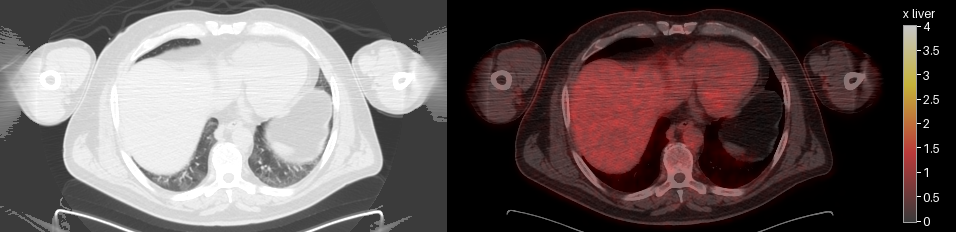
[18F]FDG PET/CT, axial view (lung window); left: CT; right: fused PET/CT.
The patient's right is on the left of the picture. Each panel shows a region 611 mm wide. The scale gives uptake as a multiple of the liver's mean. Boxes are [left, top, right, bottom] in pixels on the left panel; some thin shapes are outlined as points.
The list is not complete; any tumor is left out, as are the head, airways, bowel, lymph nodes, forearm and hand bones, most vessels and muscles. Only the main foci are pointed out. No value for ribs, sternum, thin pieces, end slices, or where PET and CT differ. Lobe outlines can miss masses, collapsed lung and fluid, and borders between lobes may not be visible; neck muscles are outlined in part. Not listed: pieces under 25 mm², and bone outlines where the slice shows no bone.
Lower chest and upper abdomen.
Structures:
Liver: [120, 60, 212, 172]; here 1.1 times the whole liver's mean
Left lower lobe: outline 331,116 332,127 322,155 311,171 298,182 284,187 272,187 262,183 252,173 247,159 254,145 256,127 261,122 270,120 266,129 266,139 273,151 287,161 301,163 310,161 322,151; mean uptake 0.3 times the liver's
Right lower lobe: outline 210,118 217,121 212,132 215,142 208,154 207,173 196,186 182,191 169,190 154,183 139,169 136,164 158,175 178,172 190,161 204,124; mean uptake 0.3 times the liver's
Right middle lobe: outline 175,39 196,39 200,44 168,50 136,62 138,57
Left upper lobe: [314, 70, 330, 95]
Spleen: [274, 143, 290, 152]
Myocardium: outline 287,49 300,52 304,56 307,64 305,81 300,91 278,114 267,117 259,116 245,97 246,83 273,56; mean uptake 0.7 times the liver's
Right atrium: [217, 73, 237, 93]; mean uptake 0.9 times the liver's
Left ventricle: [253, 55, 301, 107]; mean uptake 1.0 times the liver's
Right ventricle: [223, 42, 285, 83]; mean uptake 0.8 times the liver's
Aorta: [232, 128, 251, 147]; mean uptake 0.8 times the liver's
Inferior vena cava: [208, 93, 228, 111]; mean uptake 0.9 times the liver's
Left deep back muscles: [233, 189, 266, 205]; mean uptake 0.3 times the liver's
Right deep back muscles: [190, 190, 226, 207]; mean uptake 0.3 times the liver's
Left humerus: [393, 72, 413, 89]; mean uptake 0.3 times the liver's
Right humerus: [40, 70, 60, 89]; mean uptake 0.3 times the liver's
Sternum: [217, 25, 235, 33]
Vertebrae (parts of two levels): [205, 145, 254, 195] and [227, 190, 231, 196]; mean uptake 0.7 times the liver's
Right ribs: [131, 40, 148, 60] and [111, 86, 118, 129] and outline 123,153 129,157 145,178 146,183 153,190 140,182 134,175 126,164 and [173, 186, 207, 199]
Left ribs: [302, 37, 318, 58] and [331, 78, 338, 109] and outline 335,132 336,137 334,145 332,146 326,161 320,167 323,163 323,155 331,135 and [260, 187, 291, 195]